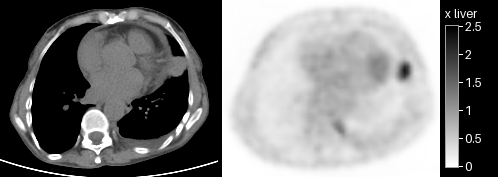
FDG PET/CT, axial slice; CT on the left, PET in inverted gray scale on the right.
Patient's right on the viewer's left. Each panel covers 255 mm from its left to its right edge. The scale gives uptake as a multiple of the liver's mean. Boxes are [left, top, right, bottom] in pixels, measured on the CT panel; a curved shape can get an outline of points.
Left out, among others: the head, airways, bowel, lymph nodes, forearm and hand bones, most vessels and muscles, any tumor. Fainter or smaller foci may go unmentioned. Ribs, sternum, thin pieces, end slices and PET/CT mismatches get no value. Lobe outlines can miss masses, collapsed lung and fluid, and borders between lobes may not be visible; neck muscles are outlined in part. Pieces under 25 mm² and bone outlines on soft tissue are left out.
The slice passes through the chest.
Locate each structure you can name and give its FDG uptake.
| Structure | Location | Uptake |
|---|---|---|
| left lower lobe | [117, 79, 188, 139] | mean uptake 0.3 times the liver's |
| right lower lobe | [31, 80, 88, 152] | mean uptake 0.3 times the liver's |
| right middle lobe | [34, 24, 96, 88] | mean uptake 0.2 times the liver's |
| left upper lobe | [170, 38, 182, 55] and [167, 78, 176, 81] | - |
| myocardium | [134, 53, 159, 82] | - |
| left atrium | [92, 71, 140, 97] | mean uptake 0.8 times the liver's |
| right atrium | [76, 36, 101, 75] | mean uptake 0.7 times the liver's |
| right ventricle | [119, 29, 152, 53] | mean uptake 0.7 times the liver's |
| aorta | [104, 44, 125, 65] and [103, 101, 124, 120] | mean uptake 0.8 times the liver's |
| left deep back muscles | [102, 149, 133, 163] | mean uptake 0.3 times the liver's |
| right deep back muscles | [68, 151, 94, 165] | mean uptake 0.3 times the liver's |
| left scapula | [186, 109, 201, 129] | - |
| right scapula | [16, 117, 24, 130] | - |
| sternum | [106, 13, 124, 23] | - |
| vertebrae (parts of two levels) | [82, 110, 110, 143] and [83, 141, 111, 153] | - |
| right ribs | [40, 35, 57, 58] and [29, 80, 33, 91] and [26, 98, 30, 110] and [27, 113, 30, 126] and [32, 134, 39, 149] and [49, 155, 61, 159] | - |
| left ribs | [167, 25, 187, 55] and [189, 89, 192, 105] and [183, 110, 189, 120] and [176, 122, 182, 134] and [160, 134, 173, 148] and [134, 147, 152, 152] | - |
A focus of increased uptake lies in the chest, left of the midline, next to the left lower lobe, at [177, 63, 187, 78]; peak uptake 2.3 times the liver's mean.